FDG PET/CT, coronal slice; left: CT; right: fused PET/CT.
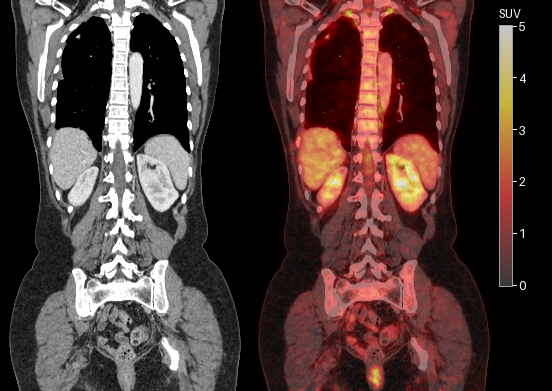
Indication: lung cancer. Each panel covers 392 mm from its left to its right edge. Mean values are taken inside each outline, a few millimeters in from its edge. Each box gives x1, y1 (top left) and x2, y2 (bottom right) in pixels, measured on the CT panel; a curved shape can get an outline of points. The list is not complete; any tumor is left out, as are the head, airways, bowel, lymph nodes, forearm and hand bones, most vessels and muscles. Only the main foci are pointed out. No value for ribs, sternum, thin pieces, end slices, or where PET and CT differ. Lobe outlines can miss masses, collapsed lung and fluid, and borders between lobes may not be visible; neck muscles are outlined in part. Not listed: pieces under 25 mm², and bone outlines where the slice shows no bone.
The plane lies in the back part of the trunk.
The left kidney is at x1=137 y1=153 x2=178 y2=210, SUVmean 3.4. The right kidney is at x1=68 y1=166 x2=97 y2=203, SUVmean 3.1. Liver x1=50 y1=127 x2=96 y2=188: SUVmean 2.6. Left lower lobe x1=133 y1=70 x2=188 y2=150: SUVmean 0.7. Right lower lobe x1=55 y1=63 x2=109 y2=150: SUVmean 0.7. The left upper lobe is at x1=130 y1=13 x2=183 y2=80, SUVmean 0.6. The right upper lobe is at x1=62 y1=19 x2=111 y2=78, SUVmean 0.6. Spleen, x1=144 y1=135 x2=188 y2=188, SUVmean 2.2. Aorta, x1=129 y1=53 x2=142 y2=107, SUVmean 1.9. Left deep back muscles at x1=126 y1=228 x2=150 y2=262. Right deep back muscles, x1=82 y1=218 x2=113 y2=269, SUVmean 0.6. Left gluteus maximus, x1=183 y1=287 x2=219 y2=390, SUVmean 0.7. The right gluteus maximus is at x1=37 y1=290 x2=75 y2=390, SUVmean 0.6. Left gluteus medius, x1=165 y1=266 x2=181 y2=317, SUVmean 0.8. Right gluteus medius, x1=65 y1=275 x2=75 y2=313, SUVmean 0.7. Left ilium, x1=151 y1=260 x2=166 y2=311, SUVmean 1.6. Left ischium at outline 162,338 164,338 171,349 178,353 175,369 170,367 171,357 168,350 162,343. Right ilium, x1=73 y1=268 x2=90 y2=315, SUVmean 1.3. Sacrum, x1=85 y1=276 x2=153 y2=312 and x1=96 y1=265 x2=103 y2=277 and x1=133 y1=264 x2=141 y2=275 and x1=105 y1=270 x2=115 y2=277 and x1=122 y1=269 x2=131 y2=275, SUVmean 1.3. Left clavicle at x1=168 y1=0 x2=184 y2=5. Right clavicle, x1=52 y1=0 x2=69 y2=15, SUVmean 0.8. The left scapula is at outline 174,10 180,14 187,14 189,17 190,27 198,46 201,70 200,83 197,81 197,68 188,31 184,24 173,15, SUVmean 0.9. Right scapula outline 60,19 62,20 61,25 51,32 47,41 43,71 43,98 40,100 37,93 38,66 44,48 46,29 49,23 56,23 and x1=36 y1=0 x2=51 y2=5: SUVmean 0.9. The vertebrae (parts of 17 levels) are at x1=98 y1=0 x2=113 y2=8 and x1=125 y1=0 x2=140 y2=6 and x1=111 y1=13 x2=131 y2=25 and x1=113 y1=26 x2=129 y2=38 and x1=114 y1=39 x2=128 y2=50 and x1=113 y1=52 x2=127 y2=63 and x1=112 y1=64 x2=126 y2=75 and x1=111 y1=78 x2=127 y2=90 and x1=109 y1=91 x2=127 y2=103 and x1=108 y1=106 x2=128 y2=117 and x1=108 y1=119 x2=127 y2=132 and x1=107 y1=135 x2=129 y2=148 and x1=124 y1=151 x2=129 y2=162 and x1=108 y1=153 x2=112 y2=162 and x1=102 y1=171 x2=113 y2=182 and x1=125 y1=172 x2=132 y2=180 and x1=98 y1=187 x2=117 y2=216 and x1=121 y1=188 x2=134 y2=215 and x1=106 y1=209 x2=110 y2=217 and x1=128 y1=209 x2=142 y2=220 and outline 118,219 122,219 122,224 126,226 127,229 131,232 129,232 128,234 127,231 122,231 120,225 118,226 117,230 113,231 112,230 115,227 and x1=130 y1=230 x2=134 y2=236 and x1=112 y1=238 x2=125 y2=252 and x1=104 y1=256 x2=132 y2=271, SUVmean 2.5. The right ribs are at x1=91 y1=4 x2=97 y2=8 and x1=101 y1=14 x2=109 y2=18 and x1=69 y1=24 x2=77 y2=28 and x1=62 y1=35 x2=66 y2=40 and x1=57 y1=48 x2=61 y2=56 and x1=54 y1=65 x2=58 y2=72 and x1=52 y1=80 x2=56 y2=88 and x1=51 y1=97 x2=56 y2=105 and x1=51 y1=112 x2=54 y2=120 and x1=105 y1=117 x2=107 y2=122 and x1=47 y1=136 x2=50 y2=146 and x1=104 y1=136 x2=106 y2=139 and x1=104 y1=155 x2=107 y2=161 and x1=49 y1=164 x2=52 y2=172 and x1=55 y1=191 x2=58 y2=197 and x1=68 y1=205 x2=72 y2=210. Left ribs at x1=141 y1=2 x2=146 y2=7 and x1=132 y1=11 x2=137 y2=15 and x1=163 y1=22 x2=169 y2=28 and x1=175 y1=37 x2=179 y2=43 and x1=180 y1=53 x2=184 y2=60 and x1=183 y1=69 x2=186 y2=75 and x1=186 y1=85 x2=189 y2=93 and x1=187 y1=103 x2=190 y2=109 and x1=187 y1=119 x2=190 y2=128 and x1=189 y1=140 x2=192 y2=149 and x1=188 y1=166 x2=191 y2=175 and x1=182 y1=194 x2=184 y2=201.
Increased uptake in or close to the left kidney lies at x1=146 y1=180 x2=157 y2=189 and x1=157 y1=163 x2=167 y2=180; highest among them: peak above SUV 5, the top of the scale. On PET there is increased uptake at x1=81 y1=178 x2=88 y2=183, in or next to the right kidney (peak SUV 4.8 in this picture).